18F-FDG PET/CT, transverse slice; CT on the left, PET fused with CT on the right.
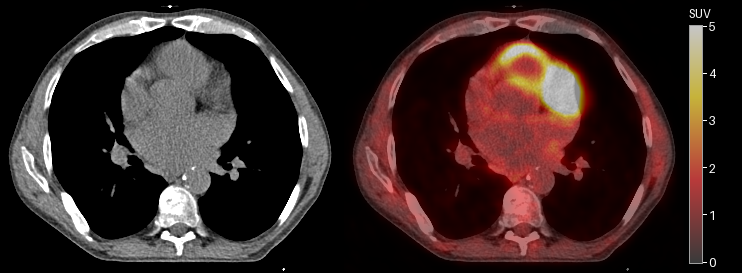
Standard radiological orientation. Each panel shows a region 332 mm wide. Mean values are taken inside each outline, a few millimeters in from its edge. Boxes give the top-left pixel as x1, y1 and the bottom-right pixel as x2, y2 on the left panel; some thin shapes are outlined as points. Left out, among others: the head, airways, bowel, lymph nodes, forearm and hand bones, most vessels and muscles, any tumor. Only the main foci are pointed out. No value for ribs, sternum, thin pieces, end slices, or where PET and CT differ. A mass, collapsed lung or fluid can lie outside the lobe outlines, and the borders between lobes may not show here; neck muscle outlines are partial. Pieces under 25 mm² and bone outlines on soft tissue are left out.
Chest.
| Structure | Location | Uptake |
|---|---|---|
| left lower lobe | x1=200 y1=155 x2=300 y2=240 | SUVmean about 0.3 |
| right lower lobe | x1=60 y1=159 x2=167 y2=238 | SUVmean about 0.4 |
| right middle lobe | x1=49 y1=33 x2=170 y2=178 | SUVmean about 0.3 |
| left upper lobe | x1=186 y1=32 x2=300 y2=160 | SUVmean about 0.3 |
| right upper lobe | x1=149 y1=27 x2=182 y2=38 | - |
| myocardium | x1=201 y1=78 x2=230 y2=103 | peak over SUV 5, where the scale ends |
| left atrium | x1=141 y1=121 x2=207 y2=166 | SUVmean about 1.1 |
| right atrium | x1=120 y1=69 x2=147 y2=118 | SUVmean about 1.4 |
| right ventricle | x1=157 y1=41 x2=211 y2=89 | SUVmean about 3.0 |
| aorta | x1=151 y1=84 x2=180 y2=115 and x1=184 y1=169 x2=210 y2=194 | SUVmean about 1.2 |
| left deep back muscles | x1=184 y1=241 x2=223 y2=255 | SUVmean about 0.9 |
| right deep back muscles | x1=132 y1=241 x2=174 y2=255 | SUVmean about 1.0 |
| right scapula | outline 23,148 33,157 36,171 47,183 47,191 28,172 22,156 | - |
| sternum | x1=144 y1=15 x2=194 y2=30 | - |
| vertebrae (parts of two levels) | x1=160 y1=187 x2=197 y2=226 and x1=161 y1=235 x2=194 y2=245 and x1=177 y1=244 x2=182 y2=254 | SUVmean about 1.4 |
| right ribs | x1=75 y1=35 x2=99 y2=52 and x1=44 y1=73 x2=59 y2=108 and x1=44 y1=136 x2=51 y2=175 and outline 63,193 70,196 71,202 85,219 88,226 86,235 93,240 89,240 78,231 71,213 64,205 and x1=154 y1=220 x2=160 y2=231 | - |
| left ribs | x1=246 y1=35 x2=257 y2=43 and x1=271 y1=59 x2=291 y2=91 and x1=298 y1=118 x2=307 y2=146 and x1=278 y1=187 x2=297 y2=225 and x1=197 y1=225 x2=203 y2=233 | - |